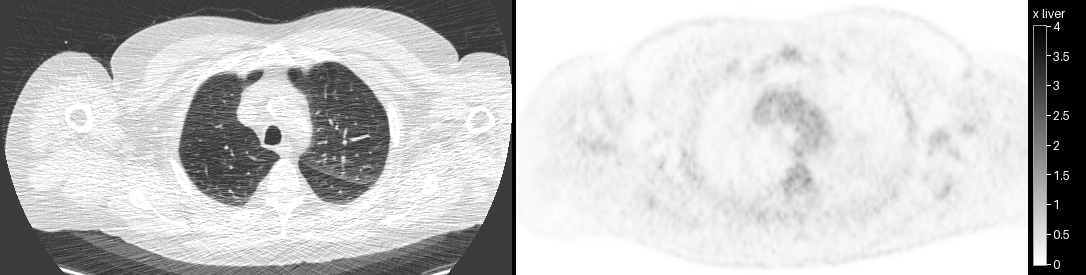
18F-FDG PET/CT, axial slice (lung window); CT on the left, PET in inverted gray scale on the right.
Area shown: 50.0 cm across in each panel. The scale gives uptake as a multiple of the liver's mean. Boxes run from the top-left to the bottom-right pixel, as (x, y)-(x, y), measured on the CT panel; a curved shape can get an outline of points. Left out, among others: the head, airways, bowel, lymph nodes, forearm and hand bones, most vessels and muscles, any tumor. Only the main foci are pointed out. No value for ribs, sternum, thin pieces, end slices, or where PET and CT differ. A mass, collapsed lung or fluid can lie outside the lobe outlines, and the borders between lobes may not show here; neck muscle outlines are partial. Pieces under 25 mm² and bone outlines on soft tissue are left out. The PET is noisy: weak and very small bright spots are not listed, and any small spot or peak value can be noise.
Chest.
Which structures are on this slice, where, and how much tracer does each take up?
| Structure | Location | Uptake |
|---|---|---|
| left lower lobe | (298, 165)-(366, 203) | mean uptake 0.2 times the liver's |
| left upper lobe | (288, 65)-(386, 186) | mean uptake 0.2 times the liver's |
| right upper lobe | (179, 75)-(277, 206) | mean uptake 0.2 times the liver's |
| left deep back muscles | (291, 209)-(319, 234) | mean uptake 0.3 times the liver's |
| right deep back muscles | (248, 209)-(279, 234) | mean uptake 0.4 times the liver's |
| left humerus | (465, 106)-(494, 133) | mean uptake 0.2 times the liver's |
| right humerus | (64, 104)-(93, 132) | mean uptake 0.2 times the liver's |
| left scapula | (418, 173)-(437, 197) and (384, 211)-(409, 223) | mean uptake 0.7 times the liver's |
| right scapula | outline (134, 189) (138, 189) (150, 206) (164, 218) (176, 222) (182, 221) (188, 227) (184, 229) (164, 221) (151, 209) (135, 206) (129, 198) | mean uptake 0.6 times the liver's |
| sternum | (250, 44)-(294, 68) | - |
| vertebra | (268, 163)-(298, 190) and outline (267, 200) (272, 200) (281, 205) (293, 200) (299, 200) (300, 203) (290, 211) (282, 228) (279, 213) (267, 203) | mean uptake 1.1 times the liver's |
| right ribs | (194, 68)-(217, 87) and (173, 163)-(197, 199) and (238, 209)-(250, 218) | - |
| left ribs | (389, 109)-(398, 147) and (335, 212)-(348, 217) | - |